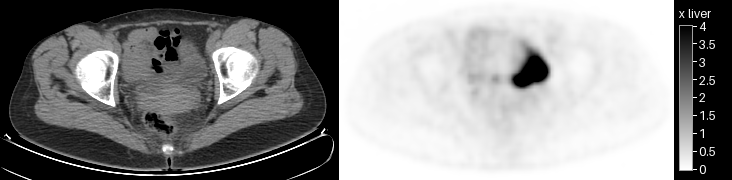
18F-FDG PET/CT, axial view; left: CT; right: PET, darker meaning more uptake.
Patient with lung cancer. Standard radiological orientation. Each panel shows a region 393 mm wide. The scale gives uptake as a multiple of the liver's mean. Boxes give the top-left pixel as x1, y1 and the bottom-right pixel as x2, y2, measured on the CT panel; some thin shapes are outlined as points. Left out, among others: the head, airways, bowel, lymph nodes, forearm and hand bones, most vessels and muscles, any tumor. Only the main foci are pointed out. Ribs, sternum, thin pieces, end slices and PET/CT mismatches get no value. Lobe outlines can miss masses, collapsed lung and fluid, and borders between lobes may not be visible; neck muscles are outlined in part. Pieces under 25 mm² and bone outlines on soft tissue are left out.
Pelvis.
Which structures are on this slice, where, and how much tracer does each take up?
Anatomy and uptake:
Urinary bladder: x1=177 y1=55 x2=205 y2=82; peak over 4 x liver, where the scale ends
Left external iliac or femoral artery: x1=212 y1=31 x2=220 y2=39
Right external iliac or femoral artery: x1=106 y1=33 x2=114 y2=40
Left external iliac or femoral vein: x1=206 y1=37 x2=215 y2=51
Right external iliac or femoral vein: x1=113 y1=41 x2=120 y2=51
Left gluteus maximus: outline 287,91 294,92 299,99 299,105 292,113 243,126 205,146 191,146 190,141 197,133 226,112 244,103; mean uptake 0.2 times the liver's
Right gluteus maximus: outline 57,99 85,106 111,117 138,136 145,143 146,150 133,149 85,128 52,123 42,118 39,113 42,102; mean uptake 0.2 times the liver's
Left gluteus medius: x1=266 y1=44 x2=292 y2=93; mean uptake 0.3 times the liver's
Right gluteus medius: x1=33 y1=53 x2=62 y2=99; mean uptake 0.3 times the liver's
Left gluteus minimus: x1=256 y1=40 x2=273 y2=86; mean uptake 0.2 times the liver's
Right gluteus minimus: x1=56 y1=53 x2=80 y2=91
Left iliopsoas: x1=218 y1=23 x2=250 y2=46; mean uptake 0.2 times the liver's
Right iliopsoas: x1=74 y1=28 x2=111 y2=49; mean uptake 0.4 times the liver's
Left hip bone around the acetabulum: x1=213 y1=47 x2=250 y2=103; mean uptake 0.3 times the liver's
Right ilium and acetabulum: x1=82 y1=51 x2=117 y2=105; mean uptake 0.4 times the liver's
Coccyx or lowest sacrum: x1=162 y1=145 x2=172 y2=153
Left femur: x1=226 y1=51 x2=256 y2=82; mean uptake 0.1 times the liver's
Right femur: x1=76 y1=57 x2=105 y2=85; mean uptake 0.2 times the liver's